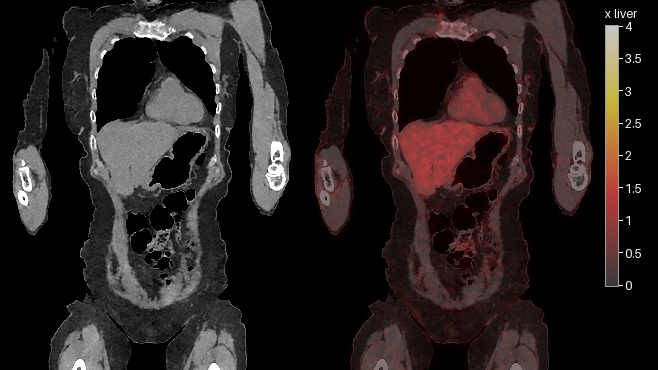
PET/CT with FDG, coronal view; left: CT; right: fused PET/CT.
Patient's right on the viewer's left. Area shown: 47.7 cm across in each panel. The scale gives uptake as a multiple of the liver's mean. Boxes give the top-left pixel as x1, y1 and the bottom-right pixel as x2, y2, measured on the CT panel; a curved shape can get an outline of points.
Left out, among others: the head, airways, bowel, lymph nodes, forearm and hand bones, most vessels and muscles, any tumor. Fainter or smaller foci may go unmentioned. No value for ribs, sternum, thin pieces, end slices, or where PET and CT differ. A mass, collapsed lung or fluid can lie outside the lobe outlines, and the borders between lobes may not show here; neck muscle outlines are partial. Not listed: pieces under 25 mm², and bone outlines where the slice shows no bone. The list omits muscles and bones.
The plane lies in the front part of the trunk.
Liver, x1=96 y1=120 x2=186 y2=196, here 1.0 times the whole liver's mean. The right middle lobe is at x1=96 y1=85 x2=143 y2=128, mean uptake 0.1 times the liver's. Left upper lobe, x1=156 y1=36 x2=216 y2=114, mean uptake 0.1 times the liver's. Right upper lobe x1=98 y1=37 x2=155 y2=84: mean uptake 0.1 times the liver's. The stomach is at x1=140 y1=127 x2=207 y2=189, mean uptake 0.2 times the liver's. Myocardium at x1=178 y1=92 x2=204 y2=121. Left ventricle, x1=185 y1=99 x2=200 y2=119, mean uptake 0.7 times the liver's. Right ventricle x1=147 y1=77 x2=189 y2=124: mean uptake 0.8 times the liver's.